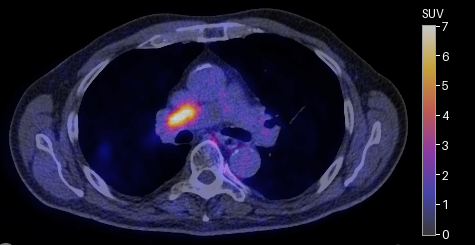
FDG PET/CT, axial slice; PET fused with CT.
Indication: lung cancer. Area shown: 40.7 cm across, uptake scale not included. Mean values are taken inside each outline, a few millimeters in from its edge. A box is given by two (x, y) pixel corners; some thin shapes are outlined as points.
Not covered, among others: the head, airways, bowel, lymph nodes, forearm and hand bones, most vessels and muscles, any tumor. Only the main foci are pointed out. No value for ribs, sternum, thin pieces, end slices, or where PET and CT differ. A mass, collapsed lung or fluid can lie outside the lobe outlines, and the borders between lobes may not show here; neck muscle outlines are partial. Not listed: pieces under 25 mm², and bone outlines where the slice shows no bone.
The slice passes through the chest.
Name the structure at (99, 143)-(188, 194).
Right lower lobe, SUVmean 0.3.
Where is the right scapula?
Outline (38, 134) (49, 139) (63, 178) (69, 185) (79, 189) (82, 192) (81, 195) (78, 195) (61, 179) (53, 157) (37, 146) (36, 136).
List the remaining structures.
Left ribs: (316, 50)-(341, 74) and (343, 101)-(352, 134) and (317, 158)-(341, 192) and (225, 167)-(246, 192)
Left upper lobe: (209, 35)-(344, 163); SUVmean 0.2
Aorta: (188, 64)-(225, 98) and (229, 146)-(261, 177); SUVmean 1.5
Right ribs: (137, 39)-(159, 48) and (77, 61)-(107, 94) and (68, 115)-(78, 142) and outline (85, 167) (104, 181) (108, 192) (114, 199) (103, 194) (92, 185) (86, 175)
Left deep back muscles: (211, 196)-(248, 217); SUVmean 0.6
Sternum: (196, 23)-(232, 41)
Right upper lobe: (79, 44)-(201, 171); SUVmean 0.3
Pulmonary artery: outline (229, 86) (238, 86) (245, 103) (262, 125) (275, 130) (273, 145) (263, 145) (228, 120) (204, 126) (176, 122) (174, 116) (177, 113) (215, 101); SUVmean 1.4 away from the focus
Left lower lobe: (245, 144)-(328, 199); SUVmean 0.3
Left scapula: outline (376, 121) (380, 124) (379, 140) (368, 147) (361, 167) (352, 180) (346, 183) (361, 161) (364, 148)
Vertebra: (169, 141)-(244, 200); SUVmean 0.8
Right deep back muscles: (163, 195)-(201, 215); SUVmean 0.7
There is a focus of increased uptake at the edge of the pulmonary artery (peak above SUV 7, the top of the scale), at (165, 101)-(195, 129).